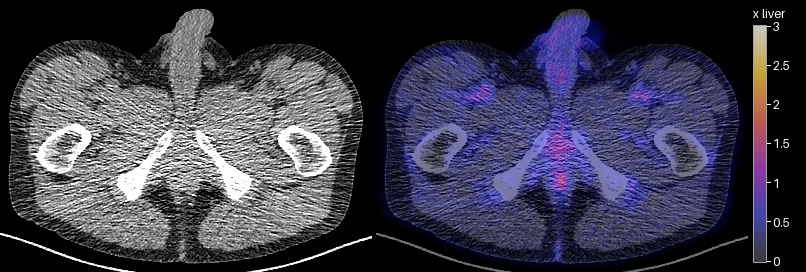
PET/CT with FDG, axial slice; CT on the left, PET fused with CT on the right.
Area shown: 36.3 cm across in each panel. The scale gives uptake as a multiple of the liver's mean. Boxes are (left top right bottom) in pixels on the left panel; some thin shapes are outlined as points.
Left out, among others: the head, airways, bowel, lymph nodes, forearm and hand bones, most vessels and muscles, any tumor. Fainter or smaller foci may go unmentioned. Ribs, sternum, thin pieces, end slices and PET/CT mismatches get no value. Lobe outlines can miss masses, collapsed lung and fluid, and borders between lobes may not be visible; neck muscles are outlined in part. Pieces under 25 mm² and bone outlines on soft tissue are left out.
Pelvic level.
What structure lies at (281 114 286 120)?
Left iliopsoas.
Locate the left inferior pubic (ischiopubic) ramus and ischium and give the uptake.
Outline 197,130 207,136 227,164 249,176 250,186 243,197 238,200 230,198 219,174 197,146 194,136; mean uptake 0.4 times the liver's.
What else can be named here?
Right gluteus maximus: (36 178 166 246); mean uptake 0.2 times the liver's
Left femur: (277 125 331 176); mean uptake 0.2 times the liver's
Right femur: (37 123 91 172); mean uptake 0.2 times the liver's
Left gluteus maximus: (202 181 329 249); mean uptake 0.2 times the liver's
Right inferior pubic (ischiopubic) ramus and ischium: outline 168,130 172,134 169,144 150,168 138,197 128,200 117,186 117,178 138,167; mean uptake 0.4 times the liver's